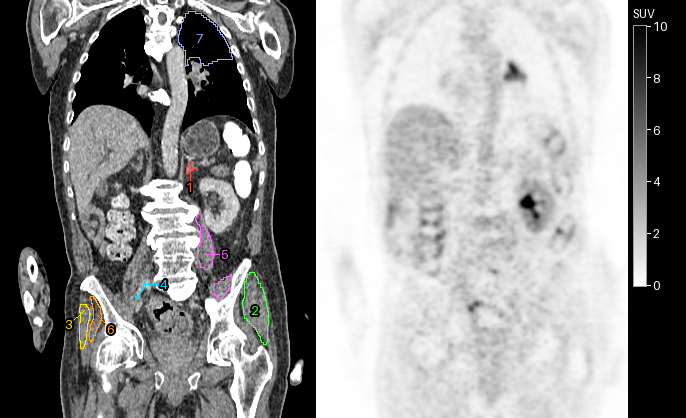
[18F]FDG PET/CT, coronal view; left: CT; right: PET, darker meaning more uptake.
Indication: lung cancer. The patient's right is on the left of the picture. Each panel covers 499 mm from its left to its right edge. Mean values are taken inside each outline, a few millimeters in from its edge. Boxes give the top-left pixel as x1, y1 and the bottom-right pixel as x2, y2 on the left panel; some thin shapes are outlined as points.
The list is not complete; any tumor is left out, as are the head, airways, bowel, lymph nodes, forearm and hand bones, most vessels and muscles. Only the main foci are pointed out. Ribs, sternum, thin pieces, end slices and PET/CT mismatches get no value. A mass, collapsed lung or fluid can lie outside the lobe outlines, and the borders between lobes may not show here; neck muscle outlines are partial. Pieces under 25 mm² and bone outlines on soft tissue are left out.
The plane lies in the middle of the trunk.
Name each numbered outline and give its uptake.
1: left adrenal gland
2: left gluteus medius, SUVmean 1.1
3: right gluteus medius, SUVmean 1.1
4: right iliac artery
5: left iliopsoas, SUVmean 1.5
6: right gluteus minimus, SUVmean 1.1
7: left upper lobe, SUVmean 0.6, well below the liver
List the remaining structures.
Right adrenal gland: x1=131 y1=154 x2=142 y2=171
Left kidney: x1=199 y1=178 x2=239 y2=233; SUVmean 3.8, above the liver
Liver: x1=69 y1=105 x2=147 y2=211; SUVmean 2.8
Left lower lobe: x1=183 y1=60 x2=253 y2=130 and x1=185 y1=66 x2=188 y2=70; SUVmean 0.6, well below the liver
Right lower lobe: x1=73 y1=86 x2=153 y2=132 and x1=143 y1=58 x2=151 y2=83 and x1=130 y1=69 x2=135 y2=74; SUVmean 0.7, well below the liver
Right middle lobe: x1=75 y1=77 x2=125 y2=91
Right upper lobe: x1=80 y1=9 x2=146 y2=80; SUVmean 0.6, well below the liver
Stomach: x1=183 y1=120 x2=218 y2=156; SUVmean 1.0, well below the liver
Aorta: x1=161 y1=45 x2=187 y2=175; SUVmean 2.4, similar to the liver
Right iliac vein: x1=135 y1=300 x2=140 y2=312 and x1=146 y1=279 x2=150 y2=288
Portal and splenic vein: x1=200 y1=161 x2=210 y2=164
Pulmonary artery: x1=197 y1=75 x2=201 y2=76
Left deep back muscles: x1=169 y1=0 x2=173 y2=3
Right deep back muscles: x1=150 y1=0 x2=154 y2=1
Left gluteus minimus: outline 235,302 238,302 240,306 240,314 243,321 248,324 257,339 255,344 251,344 249,337 240,329 232,314; SUVmean 1.5
Right iliopsoas: outline 143,236 152,265 140,290 135,294 131,318 127,321 120,316 115,307 108,301 101,285 105,285 116,294 122,291 127,266 140,245 and x1=108 y1=379 x2=114 y2=389; SUVmean 1.5
Left ilium and acetabulum: outline 244,259 248,259 250,265 234,298 231,316 234,325 243,332 245,338 242,340 214,342 213,348 217,349 228,363 226,365 209,363 206,357 207,339 211,329 211,319 207,310 208,302 209,300 219,302 230,293 232,277; SUVmean 1.5
Left inferior pubic (ischiopubic) ramus: x1=188 y1=371 x2=199 y2=389; SUVmean 1.5
Right ilium and acetabulum: outline 88,276 95,277 107,301 121,320 129,322 138,330 142,337 142,357 138,357 136,349 133,346 131,348 120,338 108,338 105,335 106,322 102,307 93,293 80,288 82,281; SUVmean 1.4
Right inferior pubic (ischiopubic) ramus: x1=155 y1=371 x2=163 y2=389; SUVmean 1.3
Sacrum: x1=158 y1=279 x2=194 y2=299; SUVmean 1.5
Left femur: x1=218 y1=336 x2=271 y2=417; SUVmean 1.0
Right femur: x1=96 y1=336 x2=132 y2=393 and x1=97 y1=414 x2=102 y2=417; SUVmean 1.1
Left humerus: x1=254 y1=9 x2=279 y2=57; SUVmean 1.2
Right humerus: x1=40 y1=0 x2=71 y2=44; SUVmean 0.8
Left scapula: x1=214 y1=7 x2=254 y2=33 and x1=249 y1=0 x2=268 y2=5; SUVmean 1.4
Right scapula: outline 72,0 78,0 82,6 98,6 111,0 119,1 88,10 78,20 66,25 65,22 71,18; SUVmean 1.4
Vertebrae (parts of 11 levels): x1=157 y1=0 x2=167 y2=3 and x1=141 y1=0 x2=173 y2=14 and x1=174 y1=0 x2=182 y2=6 and x1=150 y1=13 x2=172 y2=31 and x1=144 y1=32 x2=170 y2=48 and x1=144 y1=47 x2=168 y2=59 and x1=156 y1=90 x2=166 y2=100 and x1=153 y1=180 x2=172 y2=185 and x1=152 y1=186 x2=186 y2=207 and x1=147 y1=212 x2=193 y2=235 and x1=155 y1=236 x2=198 y2=258 and x1=154 y1=257 x2=195 y2=278; SUVmean 2.3
Right ribs: outline 130,0 139,0 139,3 127,6 111,18 107,18 108,13 112,9 125,6 and x1=144 y1=15 x2=150 y2=23 and x1=89 y1=32 x2=97 y2=42 and x1=80 y1=54 x2=87 y2=63 and x1=73 y1=73 x2=79 y2=81 and x1=68 y1=92 x2=74 y2=102 and x1=66 y1=111 x2=73 y2=123 and x1=63 y1=137 x2=68 y2=149 and x1=63 y1=161 x2=67 y2=171 and x1=68 y1=187 x2=72 y2=196 and x1=72 y1=214 x2=74 y2=218
Left ribs: x1=188 y1=0 x2=210 y2=14 and x1=176 y1=17 x2=181 y2=21 and x1=220 y1=26 x2=229 y2=36 and x1=171 y1=26 x2=175 y2=35 and x1=230 y1=47 x2=238 y2=57 and x1=237 y1=64 x2=243 y2=74 and x1=243 y1=81 x2=249 y2=91 and x1=247 y1=99 x2=253 y2=111 and x1=252 y1=120 x2=258 y2=132 and x1=259 y1=142 x2=263 y2=153 and x1=260 y1=172 x2=262 y2=183 and x1=254 y1=199 x2=258 y2=209
Increased uptake in or close to the left kidney lies at x1=202 y1=189 x2=229 y2=230; peak above SUV 10, the top of the scale.
There is a focus of increased uptake in the chest, left of the midline, next to the left lower lobe and the left upper lobe (peak SUV 8.7 in this picture), at x1=188 y1=62 x2=208 y2=80. There is a focus of increased uptake in the lower chest or upper abdomen, left of the midline (peak SUV 4.4 in this picture), at x1=230 y1=139 x2=232 y2=141.
There is also increased uptake at x1=118 y1=231 x2=128 y2=243, x1=105 y1=219 x2=111 y2=224 and x1=119 y1=246 x2=125 y2=256 (highest among them: peak SUV 6.4 in this picture), outside the named organs. Uptake is also increased at x1=152 y1=302 x2=164 y2=312, x1=73 y1=204 x2=78 y2=216 and x1=116 y1=221 x2=123 y2=226 (highest among them: peak SUV 6.9 in this picture).